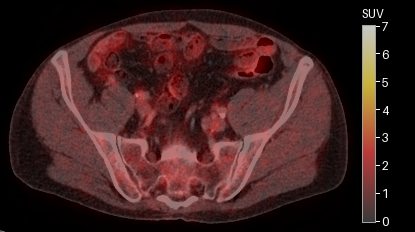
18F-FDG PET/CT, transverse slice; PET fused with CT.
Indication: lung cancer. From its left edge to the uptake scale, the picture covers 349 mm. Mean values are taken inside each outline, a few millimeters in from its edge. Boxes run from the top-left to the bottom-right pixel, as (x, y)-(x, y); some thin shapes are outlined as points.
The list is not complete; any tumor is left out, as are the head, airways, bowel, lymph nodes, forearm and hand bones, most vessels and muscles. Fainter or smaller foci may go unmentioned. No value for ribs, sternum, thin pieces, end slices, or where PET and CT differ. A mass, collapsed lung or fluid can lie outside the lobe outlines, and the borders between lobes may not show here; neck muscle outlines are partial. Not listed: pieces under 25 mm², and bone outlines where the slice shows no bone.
Pelvic level.
Left iliac artery: (216, 107)-(226, 117). The right iliac artery is at (135, 92)-(148, 100). Left iliac vein: (207, 118)-(226, 131). Right iliac vein at (135, 99)-(149, 115). Right deep back muscles: (144, 196)-(166, 208). Left gluteus maximus outline (304, 158) (311, 158) (314, 164) (314, 174) (305, 183) (273, 192) (243, 208) (230, 206) (243, 198) (256, 182): SUVmean 0.8. The right gluteus maximus is at outline (52, 155) (63, 156) (97, 175) (120, 199) (119, 205) (50, 174) (47, 162), SUVmean 0.8. The left gluteus medius is at outline (317, 82) (323, 85) (328, 98) (325, 134) (311, 148) (284, 158) (256, 177) (253, 172) (261, 156) (304, 108), SUVmean 0.9. Right gluteus medius (32, 82)-(103, 169): SUVmean 0.8. Left gluteus minimus at outline (309, 73) (312, 75) (312, 88) (308, 100) (303, 108) (296, 115) (293, 115) (300, 100) (304, 81). Right gluteus minimus at outline (50, 72) (55, 73) (58, 89) (71, 115) (64, 112) (53, 97) (49, 83). The left iliopsoas is at (227, 67)-(296, 134), SUVmean 0.8. Right iliopsoas (72, 72)-(132, 131): SUVmean 0.8. Left ilium outline (304, 56) (311, 59) (312, 66) (303, 79) (296, 106) (266, 139) (242, 188) (232, 197) (221, 200) (227, 179) (238, 161) (241, 142) (247, 135) (262, 132) (277, 120): SUVmean 1.1. Right ilium outline (59, 50) (66, 52) (72, 98) (78, 111) (96, 130) (115, 136) (120, 160) (134, 186) (131, 187) (134, 201) (124, 197) (113, 185) (95, 142) (64, 100) (61, 81) (52, 61): SUVmean 1.3. Sacrum (118, 138)-(240, 209): SUVmean 1.4.